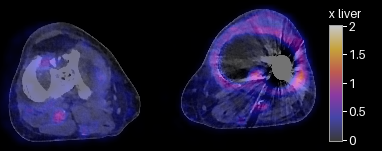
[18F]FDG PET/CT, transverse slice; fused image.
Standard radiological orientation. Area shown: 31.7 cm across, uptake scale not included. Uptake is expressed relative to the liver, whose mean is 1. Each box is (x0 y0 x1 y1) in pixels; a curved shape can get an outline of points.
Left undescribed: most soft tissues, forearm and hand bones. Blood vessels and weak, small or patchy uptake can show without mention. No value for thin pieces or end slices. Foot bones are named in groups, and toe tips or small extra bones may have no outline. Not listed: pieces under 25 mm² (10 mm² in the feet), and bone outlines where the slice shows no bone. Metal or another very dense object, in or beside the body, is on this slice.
Knee region.
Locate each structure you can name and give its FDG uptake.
Anatomy and uptake:
Left femur: (265 51 291 82)
Right tibia: (24 45 96 101); about 0.1 x liver